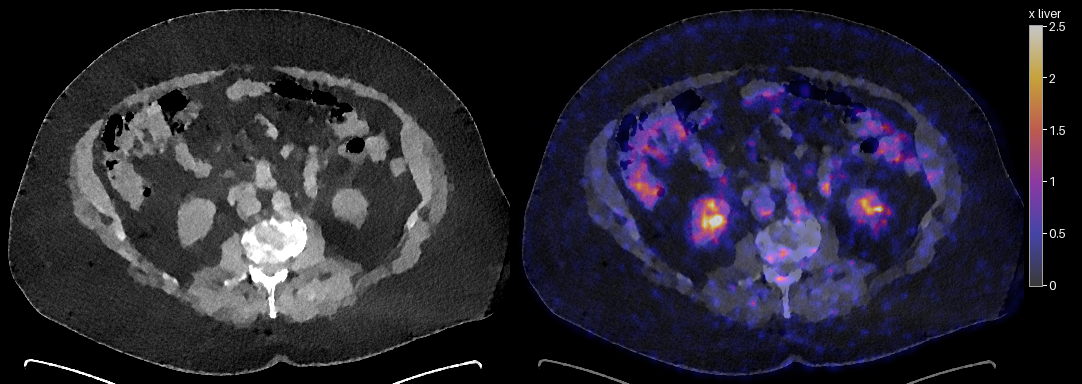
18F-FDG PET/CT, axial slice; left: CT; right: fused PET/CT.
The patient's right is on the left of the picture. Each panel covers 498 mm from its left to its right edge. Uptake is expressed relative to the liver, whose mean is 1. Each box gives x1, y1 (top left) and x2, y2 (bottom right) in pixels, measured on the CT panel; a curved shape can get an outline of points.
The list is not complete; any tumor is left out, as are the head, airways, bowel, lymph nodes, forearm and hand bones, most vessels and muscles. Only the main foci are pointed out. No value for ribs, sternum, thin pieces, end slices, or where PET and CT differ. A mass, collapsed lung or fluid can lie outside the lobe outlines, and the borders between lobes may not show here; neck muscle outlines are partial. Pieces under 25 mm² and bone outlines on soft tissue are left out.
Abdomen.
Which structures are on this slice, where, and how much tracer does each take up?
Outlined structures:
- Left kidney: x1=334 y1=188 x2=365 y2=219; mean uptake 1.4 times the liver's
- Right kidney: x1=177 y1=199 x2=213 y2=242; mean uptake 1.7 times the liver's
- Aorta: x1=273 y1=191 x2=290 y2=213; mean uptake 0.7 times the liver's
- Inferior vena cava: x1=237 y1=197 x2=259 y2=216; mean uptake 0.7 times the liver's
- Left deep back muscles: x1=278 y1=274 x2=349 y2=319; mean uptake 0.2 times the liver's
- Right deep back muscles: x1=195 y1=286 x2=266 y2=322; mean uptake 0.2 times the liver's
- Left psoas: x1=301 y1=221 x2=321 y2=265; mean uptake 0.1 times the liver's
- Right psoas: x1=222 y1=237 x2=241 y2=271; mean uptake 0.2 times the liver's
- Vertebrae (parts of two levels): x1=260 y1=220 x2=296 y2=232 and x1=240 y1=236 x2=298 y2=262 and outline 254,271 262,272 268,279 280,271 285,272 285,278 277,282 273,289 275,318 270,316 268,299 270,296 267,288 261,281 254,281 and x1=225 y1=279 x2=236 y2=285
- Right ribs: x1=118 y1=232 x2=124 y2=240 and x1=164 y1=274 x2=171 y2=279
- Left rib: x1=406 y1=212 x2=415 y2=228
On PET there is increased uptake at x1=359 y1=207 x2=368 y2=210, in or next to the left kidney (peak above 2.5 times the liver's mean, the top of the scale). Increased uptake in or close to the right kidney lies at x1=189 y1=215 x2=209 y2=228; peak above 2.5 times the liver's mean, the top of the scale.